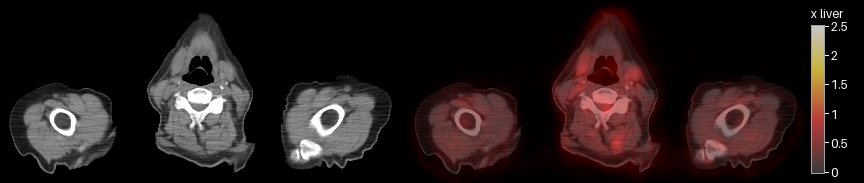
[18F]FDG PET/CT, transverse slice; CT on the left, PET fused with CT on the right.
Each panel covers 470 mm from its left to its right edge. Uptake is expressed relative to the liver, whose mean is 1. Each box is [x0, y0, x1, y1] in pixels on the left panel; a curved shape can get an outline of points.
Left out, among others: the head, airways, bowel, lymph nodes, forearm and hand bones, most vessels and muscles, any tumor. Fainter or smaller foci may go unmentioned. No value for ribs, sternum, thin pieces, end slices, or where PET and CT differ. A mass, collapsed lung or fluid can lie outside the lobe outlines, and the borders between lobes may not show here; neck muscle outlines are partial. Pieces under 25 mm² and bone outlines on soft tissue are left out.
Middle of the neck.
Left humerus, [312, 104, 345, 135], mean uptake 0.3 times the liver's. The right humerus is at [49, 108, 74, 134], mean uptake 0.4 times the liver's. The left scapula is at [301, 140, 319, 157]. Cervical vertebrae (parts of two levels): [188, 88, 211, 102] and outline 176,94 184,98 196,112 203,111 216,99 220,98 223,101 221,109 212,108 200,120 192,116 184,107 176,107 and [210, 109, 220, 112] and [190, 116, 201, 129].